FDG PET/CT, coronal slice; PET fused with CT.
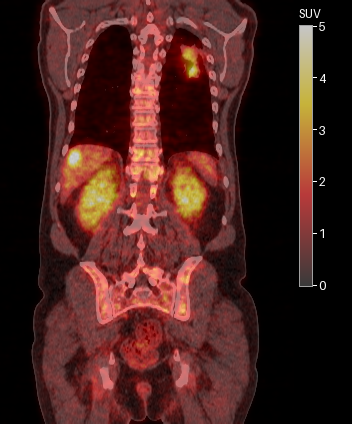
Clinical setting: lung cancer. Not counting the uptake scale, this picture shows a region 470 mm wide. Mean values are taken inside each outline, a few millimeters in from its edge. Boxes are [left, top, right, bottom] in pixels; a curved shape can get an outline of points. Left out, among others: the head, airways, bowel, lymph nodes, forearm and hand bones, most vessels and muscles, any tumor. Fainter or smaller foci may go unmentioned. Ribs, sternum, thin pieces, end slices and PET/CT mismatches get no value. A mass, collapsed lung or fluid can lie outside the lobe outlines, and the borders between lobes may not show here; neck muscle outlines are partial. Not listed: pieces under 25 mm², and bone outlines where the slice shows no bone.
The plane lies in the back part of the trunk.
[{"structure": "left kidney", "location": "[173, 171, 206, 213]", "uptake": "SUVmean 3.5, above the liver"}, {"structure": "right kidney", "location": "[73, 171, 112, 226]", "uptake": "SUVmean 3.5, above the liver"}, {"structure": "liver", "location": "[59, 144, 111, 203]", "uptake": "SUVmean 2.1"}, {"structure": "left lower lobe", "location": "[159, 53, 217, 158]", "uptake": "SUVmean 0.6, well below the liver"}, {"structure": "right lower lobe", "location": "[69, 58, 131, 158]", "uptake": "SUVmean 0.6, well below the liver"}, {"structure": "left upper lobe", "location": "[174, 30, 200, 46] and [171, 43, 173, 48]"}, {"structure": "right upper lobe", "location": "[85, 26, 131, 76]", "uptake": "SUVmean 0.4, well below the liver"}, {"structure": "spleen", "location": "[187, 152, 217, 185]", "uptake": "SUVmean 1.9, similar to the liver"}, {"structure": "left deep back muscles", "location": "[146, 220, 177, 264] and [152, 0, 172, 27]", "uptake": "SUVmean 1.0"}, {"structure": "right deep back muscles", "location": "[104, 225, 135, 273] and [126, 0, 145, 27]", "uptake": "SUVmean 0.9"}, {"structure": "left gluteus maximus", "location": "[203, 304, 245, 423]", "uptake": "SUVmean 0.7"}, {"structure": "right gluteus maximus", "location": "[45, 306, 81, 423]", "uptake": "SUVmean 0.7"}, {"structure": "left gluteus medius", "location": "[191, 261, 217, 333]", "uptake": "SUVmean 0.8"}, {"structure": "right gluteus medius", "location": "[65, 265, 94, 325]", "uptake": "SUVmean 0.8"}, {"structure": "left ilium", "location": "[173, 255, 202, 320]", "uptake": "SUVmean 1.9"}, {"structure": "left hip bone", "location": "[173, 349, 188, 387]"}, {"structure": "right ilium", "location": "[79, 261, 111, 324]", "uptake": "SUVmean 1.9"}, {"structure": "right ischium", "location": "[99, 353, 113, 389]"}, {"structure": "sacrum", "location": "[107, 274, 175, 316]", "uptake": "SUVmean 1.8"}, {"structure": "left scapula", "location": "outline 244,19 244,29 240,33 229,37 225,45 225,70 223,78 220,80 220,73 224,67 224,38 206,23 212,24 220,32 229,34"}, {"structure": "right scapula", "location": "outline 49,8 54,9 59,22 65,28 76,28 83,23 76,31 73,29 69,34 69,55 65,66 66,76 69,81 68,85 65,80 65,56 68,50 67,38 65,32 52,18"}, {"structure": "vertebrae (parts of 17 levels)", "location": "[146, 0, 149, 5] and [146, 11, 151, 22] and [131, 17, 136, 25] and [166, 17, 170, 25] and [140, 24, 159, 35] and [138, 34, 146, 42] and [154, 36, 162, 44] and [138, 47, 143, 63] and [152, 51, 156, 63] and [134, 64, 156, 78] and [132, 79, 155, 93] and [132, 96, 155, 108] and [132, 111, 156, 125] and [133, 128, 156, 142] and [131, 144, 158, 160] and [129, 163, 158, 181] and [129, 182, 136, 196] and [150, 184, 156, 196] and outline 133,203 135,204 136,213 140,216 147,213 148,204 151,204 154,212 165,210 166,215 156,215 155,217 151,215 148,218 148,222 153,229 151,232 143,230 140,224 137,230 128,234 133,218 131,215 119,213 117,210 118,208 128,210 and [124, 225, 127, 234] and [152, 229, 158, 234] and [137, 235, 143, 249] and [137, 253, 143, 265] and [126, 266, 137, 279] and [143, 266, 158, 277]", "uptake": "SUVmean 2.0"}, {"structure": "right ribs", "location": "outline 117,19 126,19 127,23 110,23 109,25 100,27 97,31 95,31 98,27 98,24 104,23 105,21 116,21 and [131, 34, 136, 40] and [85, 39, 92, 48] and [133, 47, 138, 55] and [81, 54, 87, 63] and [132, 58, 136, 68] and [77, 69, 83, 78] and [131, 73, 134, 83] and [74, 84, 80, 93] and [71, 101, 75, 110] and [68, 122, 72, 132] and [62, 144, 66, 155] and [129, 148, 131, 153] and [126, 167, 128, 173] and [55, 182, 58, 190]"}, {"structure": "left ribs", "location": "[176, 17, 197, 29] and [165, 36, 171, 40] and [203, 39, 210, 48] and [159, 49, 164, 57] and [207, 56, 212, 63] and [156, 62, 161, 70] and [209, 71, 214, 80] and [155, 75, 159, 83] and [211, 86, 217, 97] and [155, 92, 157, 98] and [212, 103, 217, 113] and [156, 107, 158, 112] and [213, 122, 217, 132] and [217, 144, 221, 155] and [160, 167, 162, 173] and [224, 176, 228, 187] and [222, 216, 225, 224]"}]
Increased uptake in or close to the left kidney lies at [181, 197, 187, 203] and [194, 199, 197, 202]; highest among them: peak SUV 4.9 in this picture. On PET there is increased uptake at [87, 197, 94, 205], [89, 189, 96, 192] and [94, 195, 109, 202], in or next to the right kidney (highest among them: peak SUV 4.8 in this picture).
A focus of increased uptake lies in the chest, left of the midline, at [183, 49, 196, 76]; peak SUV 4.6 in this picture.
Further areas of uptake in the abdomen or pelvis: [68, 152, 79, 164]; peak above SUV 5, the top of the scale.